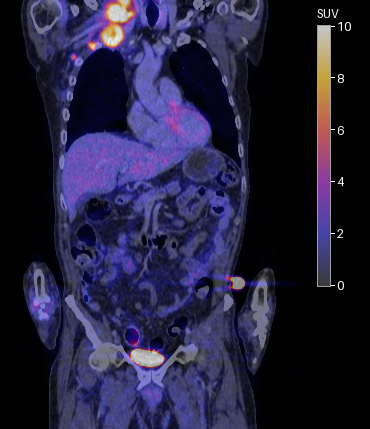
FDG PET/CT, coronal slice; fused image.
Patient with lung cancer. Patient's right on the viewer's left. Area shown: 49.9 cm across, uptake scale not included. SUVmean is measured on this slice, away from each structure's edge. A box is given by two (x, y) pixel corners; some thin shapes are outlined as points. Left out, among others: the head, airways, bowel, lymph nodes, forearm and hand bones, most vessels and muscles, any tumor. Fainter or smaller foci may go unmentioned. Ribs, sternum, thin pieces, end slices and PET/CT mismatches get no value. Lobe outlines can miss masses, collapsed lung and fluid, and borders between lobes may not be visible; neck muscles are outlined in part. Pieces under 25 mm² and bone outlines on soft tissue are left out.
The plane lies in the middle of the trunk.
| Structure | Location | Uptake |
|---|---|---|
| urinary bladder | (131, 350)-(163, 364) | peak over SUV 10, where the scale ends |
| gallbladder | (75, 193)-(93, 211) | SUVmean about 1.7, below the liver |
| liver | (62, 133)-(190, 220) | SUVmean about 2.5 |
| left lower lobe | (214, 139)-(239, 164) | SUVmean about 0.2, well below the liver |
| right lower lobe | (66, 124)-(100, 149) | - |
| right middle lobe | (68, 97)-(126, 132) | SUVmean about 0.5, well below the liver |
| left upper lobe | (169, 43)-(236, 143) | SUVmean about 0.5, well below the liver |
| right upper lobe | (73, 51)-(126, 102) | SUVmean about 0.5, well below the liver |
| pancreas | outline (171, 182) (176, 182) (180, 187) (179, 192) (172, 196) (167, 192) (154, 194) (153, 196) (145, 194) (145, 205) (137, 213) (133, 211) (134, 200) (138, 199) (143, 193) (149, 189) (163, 187) | SUVmean about 1.5, below the liver |
| stomach | (182, 150)-(224, 181) | SUVmean about 0.9, well below the liver |
| left thyroid lobe | (154, 0)-(166, 27) | SUVmean about 2.6, similar to the liver |
| right thyroid lobe | (140, 6)-(146, 25) | - |
| myocardium | (164, 105)-(212, 149) | SUVmean about 3.3, above the liver |
| right atrium | (127, 101)-(154, 141) | SUVmean about 1.6, below the liver |
| left ventricle | (181, 114)-(207, 145) | SUVmean about 2.2, similar to the liver |
| right ventricle | (150, 118)-(181, 149) | SUVmean about 1.9, below the liver |
| aorta | (135, 58)-(165, 115) | SUVmean about 1.8, below the liver |
| left iliac artery | (185, 328)-(190, 334) | - |
| right iliac artery | (112, 330)-(115, 334) | - |
| left external iliac or femoral vein | (183, 333)-(189, 344) | - |
| right external iliac or femoral vein | (113, 335)-(119, 344) | - |
| portal and splenic vein | (145, 193)-(164, 205) and (120, 167)-(126, 171) | - |
| main pulmonary artery | (157, 77)-(180, 108) | SUVmean about 1.7, below the liver |
| left iliopsoas | (191, 303)-(222, 377) | SUVmean about 0.8 |
| right iliopsoas | (82, 311)-(111, 342) and (79, 367)-(95, 387) | SUVmean about 0.9 |
| left acetabulum and pubic bone | outline (180, 345) (181, 347) (193, 345) (196, 348) (192, 359) (184, 362) (171, 362) (160, 378) (161, 385) (157, 385) (152, 377) (153, 371) (166, 362) | SUVmean about 0.5 |
| left ilium | (224, 294)-(231, 310) | - |
| right ilium, acetabulum and pubic bone | outline (68, 294) (71, 294) (76, 308) (83, 319) (91, 326) (100, 343) (120, 345) (132, 362) (143, 371) (149, 371) (150, 379) (147, 383) (138, 389) (141, 380) (131, 362) (122, 362) (116, 366) (114, 362) (107, 359) (101, 351) (94, 347) (94, 343) (89, 338) (82, 320) (76, 316) (65, 301) | SUVmean about 0.7 |
| left clavicle | (193, 0)-(201, 8) and (163, 37)-(169, 42) | - |
| right clavicle | (84, 0)-(96, 8) | - |
| left femur | (199, 356)-(203, 359) | - |
| right femur | (88, 348)-(108, 370) | SUVmean about 0.4 |
| left humerus | (230, 0)-(258, 20) | SUVmean about 0.4 |
| right humerus | (30, 0)-(61, 33) | SUVmean about 0.6 |
| left scapula | (217, 2)-(227, 14) | - |
| right scapula | (71, 6)-(78, 16) | - |
| right ribs | (92, 43)-(100, 50) and (75, 58)-(81, 65) and (69, 77)-(75, 85) and (68, 92)-(72, 100) and (63, 109)-(68, 121) and (61, 131)-(67, 143) and (59, 155)-(62, 168) and (61, 193)-(65, 209) | - |
| left ribs | (177, 32)-(189, 46) and (197, 41)-(204, 48) and (212, 58)-(217, 66) and (222, 77)-(226, 85) and (229, 97)-(232, 106) and (235, 116)-(239, 128) and (238, 144)-(242, 156) and (242, 176)-(245, 190) | - |
An area of increased uptake lies in the chest, right of the midline, covering (99, 0)-(137, 48); peak over SUV 10, where the scale ends. There is a focus of increased uptake in the chest, right of the midline, next to a right rib (peak SUV 9.0 in this picture), at (86, 39)-(96, 50). Focal uptake in the chest, right of the midline, next to a right rib, at (71, 54)-(76, 61): peak SUV 6.1 in this picture.
There is increased uptake outside the named organs at (224, 277)-(245, 289) (peak over SUV 10, where the scale ends).